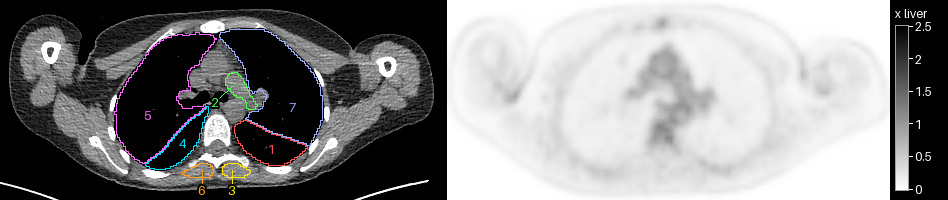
FDG PET/CT, axial view; left: CT; right: PET, darker meaning more uptake.
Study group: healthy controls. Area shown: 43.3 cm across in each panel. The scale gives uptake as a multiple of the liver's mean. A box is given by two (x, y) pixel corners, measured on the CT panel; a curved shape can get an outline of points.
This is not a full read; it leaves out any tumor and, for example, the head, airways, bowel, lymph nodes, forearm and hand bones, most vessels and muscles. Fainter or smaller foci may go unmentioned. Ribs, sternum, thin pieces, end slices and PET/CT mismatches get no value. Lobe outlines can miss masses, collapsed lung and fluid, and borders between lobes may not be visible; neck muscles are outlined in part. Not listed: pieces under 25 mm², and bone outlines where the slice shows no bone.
Chest.
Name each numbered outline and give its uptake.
1: left lower lobe, mean uptake 0.2 times the liver's
2: pulmonary artery, mean uptake 0.8 times the liver's
3: left deep back muscles, mean uptake 0.4 times the liver's
4: right lower lobe, mean uptake 0.2 times the liver's
5: right upper lobe, mean uptake 0.2 times the liver's
6: right deep back muscles, mean uptake 0.3 times the liver's
7: left upper lobe, mean uptake 0.1 times the liver's
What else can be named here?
Aorta: (202, 51)-(228, 77) and (225, 98)-(245, 122); mean uptake 0.8 times the liver's
Left humerus: (377, 56)-(396, 76); mean uptake 0.2 times the liver's
Right humerus: (41, 41)-(60, 63); mean uptake 0.3 times the liver's
Left scapula: (301, 137)-(336, 170)
Right scapula: (90, 136)-(126, 173)
Sternum: (201, 21)-(224, 32)
Vertebra: (204, 115)-(229, 145) and (201, 155)-(247, 166); mean uptake 1.0 times the liver's
Right ribs: (148, 29)-(172, 49) and (110, 95)-(115, 109) and (108, 127)-(113, 138) and (119, 150)-(127, 162) and (142, 169)-(167, 177)
Left ribs: (315, 69)-(323, 85) and (324, 107)-(329, 120) and (310, 139)-(317, 152) and (268, 166)-(290, 174)